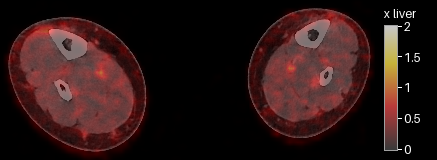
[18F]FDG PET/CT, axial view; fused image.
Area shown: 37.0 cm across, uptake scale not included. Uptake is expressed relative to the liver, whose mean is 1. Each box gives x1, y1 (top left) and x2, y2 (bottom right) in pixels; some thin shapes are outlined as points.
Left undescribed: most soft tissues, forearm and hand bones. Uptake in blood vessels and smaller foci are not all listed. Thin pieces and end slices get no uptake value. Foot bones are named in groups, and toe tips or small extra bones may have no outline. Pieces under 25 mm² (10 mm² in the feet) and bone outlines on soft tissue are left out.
The slice passes through the lower legs.
Outlined structures:
- Left fibula: x1=319 y1=66 x2=332 y2=85
- Right fibula: x1=55 y1=80 x2=72 y2=101
- Left tibia: x1=294 y1=19 x2=329 y2=48; mean uptake 0.1 times the liver's
- Right tibia: x1=50 y1=28 x2=87 y2=61; mean uptake 0.1 times the liver's